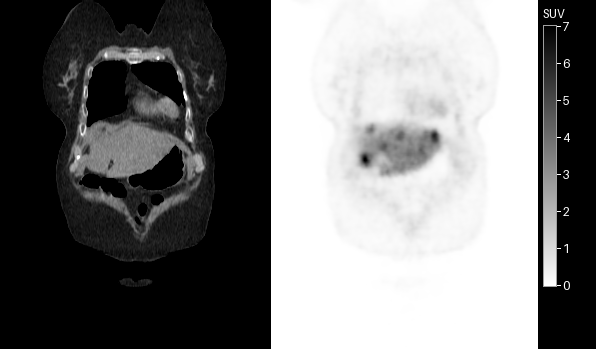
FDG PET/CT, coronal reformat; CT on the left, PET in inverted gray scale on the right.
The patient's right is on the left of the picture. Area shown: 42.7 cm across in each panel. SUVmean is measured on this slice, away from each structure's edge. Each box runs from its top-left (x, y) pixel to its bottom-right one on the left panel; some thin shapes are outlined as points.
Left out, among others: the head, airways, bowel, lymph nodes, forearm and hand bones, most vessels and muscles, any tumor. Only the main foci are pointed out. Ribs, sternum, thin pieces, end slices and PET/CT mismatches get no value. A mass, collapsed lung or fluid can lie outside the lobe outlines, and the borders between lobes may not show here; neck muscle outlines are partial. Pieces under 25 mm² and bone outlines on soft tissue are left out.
The plane lies in the front part of the trunk.
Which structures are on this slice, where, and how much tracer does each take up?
On this slice:
Liver: (85, 123) to (173, 176); mean SUV 3.1
Middle lobe of the right lung: (87, 81) to (125, 124); mean SUV 0.3
Upper lobe of the left lung: (131, 63) to (182, 104); mean SUV 0.5
Upper lobe of the right lung: (91, 61) to (125, 83); mean SUV 0.4
Stomach with its contents: (127, 144) to (184, 190); mean SUV 0.4
Heart muscle: (160, 96) to (178, 117)
Right ventricle: (135, 93) to (162, 117); mean SUV 1.0
Sternum: (126, 49) to (141, 64)
Right ribs: (88, 68) to (92, 74) and (84, 88) to (87, 97) and (79, 125) to (85, 134)
Left ribs: (176, 72) to (181, 80) and (183, 93) to (186, 101) and (185, 110) to (189, 120) and (186, 130) to (192, 138)
There is also increased uptake at (91, 154) to (97, 164) and (160, 132) to (165, 141) (highest among them: peak above the display maximum of SUV 7).